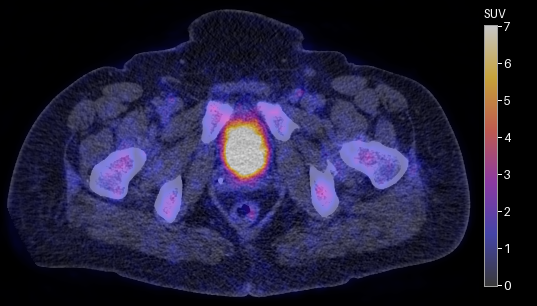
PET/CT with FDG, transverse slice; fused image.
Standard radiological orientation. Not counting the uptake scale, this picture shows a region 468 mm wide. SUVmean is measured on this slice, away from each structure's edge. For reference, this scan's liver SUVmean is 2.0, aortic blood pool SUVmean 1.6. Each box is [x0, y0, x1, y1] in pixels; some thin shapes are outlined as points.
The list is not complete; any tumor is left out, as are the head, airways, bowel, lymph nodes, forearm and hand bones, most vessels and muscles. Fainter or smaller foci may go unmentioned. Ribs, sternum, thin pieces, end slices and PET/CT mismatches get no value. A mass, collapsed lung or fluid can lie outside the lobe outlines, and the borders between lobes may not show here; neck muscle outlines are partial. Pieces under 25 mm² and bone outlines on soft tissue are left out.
The slice passes through the pelvis.
Anatomy and uptake:
- Urinary bladder: [220, 109, 267, 165]; peak above SUV 7, the top of the scale
- Left femoral artery: [315, 95, 326, 105]
- Left femoral vein: [301, 95, 315, 110]
- Right femoral vein: [163, 100, 179, 113]
- Left gluteus maximus: [278, 184, 422, 263]; SUVmean 0.5
- Right gluteus maximus: [72, 197, 225, 262]; SUVmean 0.6
- Left iliopsoas: [332, 101, 366, 133]; SUVmean 0.7
- Right iliopsoas: [118, 110, 148, 140]; SUVmean 0.8
- Left ischium: [310, 166, 339, 217]; SUVmean 1.8
- Left pubic bone: [256, 101, 297, 140]; SUVmean 1.8
- Right ischium: [155, 177, 182, 222]; SUVmean 1.7
- Right pubic bone: [201, 101, 234, 142]; SUVmean 2.0
- Left femur: [340, 140, 407, 188]; SUVmean 1.5
- Right femur: [90, 147, 145, 198]; SUVmean 1.6
Increased uptake in or close to the urinary bladder lies at [223, 120, 267, 178]; peak above SUV 7, the top of the scale.